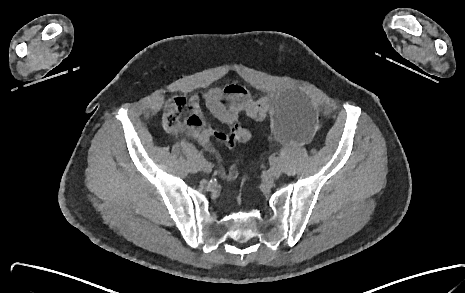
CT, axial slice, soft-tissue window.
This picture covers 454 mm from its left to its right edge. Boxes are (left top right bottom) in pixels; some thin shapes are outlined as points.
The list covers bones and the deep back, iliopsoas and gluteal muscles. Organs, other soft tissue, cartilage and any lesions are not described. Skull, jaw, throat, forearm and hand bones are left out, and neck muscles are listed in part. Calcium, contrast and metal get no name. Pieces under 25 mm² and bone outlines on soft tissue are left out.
The slice passes through the pelvis.
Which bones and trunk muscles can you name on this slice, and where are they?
Anatomy:
Left ilium: outline 348,104 359,107 349,157 322,184 307,223 299,239 291,246 286,231 293,195 291,186 318,172 330,160 345,134 345,106
Right ilium: outline 120,109 127,113 148,157 169,175 181,179 187,187 195,215 193,242 186,242 169,214 162,193 132,160 122,121 117,117
Sacrum: (189 187 290 252) and (225 244 258 259)
Left deep back muscles: (253 250 275 263)
Right deep back muscles: (208 250 236 263)
Left gluteus maximus: outline 363,203 372,204 372,214 355,231 305,259 291,257 293,250 317,227
Right gluteus maximus: outline 94,199 118,207 175,236 198,255 199,262 183,262 128,239 96,211 92,205
Left gluteus medius: outline 371,129 379,133 384,144 384,174 378,188 346,200 322,219 314,220 313,213 320,199 365,160 370,149 368,135
Right gluteus medius: outline 99,132 107,133 111,160 116,168 165,207 165,219 152,219 130,206 109,202 89,188 89,156 92,141
Left gluteus minimus: outline 360,119 367,127 364,155 338,182 326,186 328,179 350,157
Right gluteus minimus: outline 112,123 118,124 121,130 122,142 131,162 156,192 148,191 120,168 109,143
Left iliopsoas: (279 112 345 177)
Right iliopsoas: (137 126 199 175)